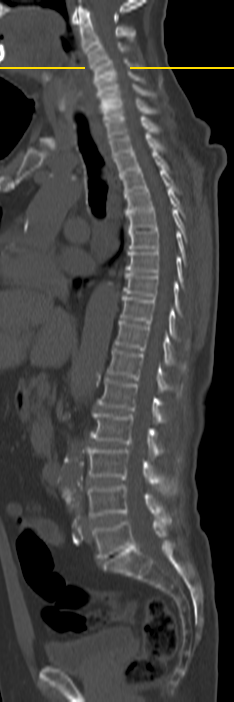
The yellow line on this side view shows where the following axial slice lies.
The line runs through the body of C4.
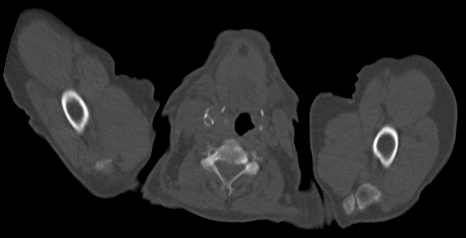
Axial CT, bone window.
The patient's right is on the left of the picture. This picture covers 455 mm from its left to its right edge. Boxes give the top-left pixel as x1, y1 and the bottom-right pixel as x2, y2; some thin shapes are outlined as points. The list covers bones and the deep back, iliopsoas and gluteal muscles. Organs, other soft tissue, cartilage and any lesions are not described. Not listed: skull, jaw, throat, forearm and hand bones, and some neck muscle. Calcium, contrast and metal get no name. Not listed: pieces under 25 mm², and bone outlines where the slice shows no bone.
[{"structure": "part of C3", "location": "x1=224 y1=139 x2=236 y2=143"}, {"structure": "C4", "location": "outline 224,142 237,142 247,153 248,166 256,168 257,165 256,173 243,172 231,182 233,189 230,193 228,187 221,189 223,182 214,170 201,166 201,160 208,156 203,153 208,150 208,145 217,148 and x1=251 y1=150 x2=262 y2=159"}, {"structure": "part of C5", "location": "x1=249 y1=162 x2=256 y2=167"}, {"structure": "left clavicle", "location": "x1=344 y1=196 x2=354 y2=212"}, {"structure": "left humerus", "location": "x1=373 y1=124 x2=398 y2=167"}, {"structure": "right humerus", "location": "x1=60 y1=87 x2=88 y2=132"}, {"structure": "left scapula", "location": "x1=355 y1=184 x2=380 y2=208"}, {"structure": "right scapula", "location": "x1=96 y1=160 x2=109 y2=168"}]